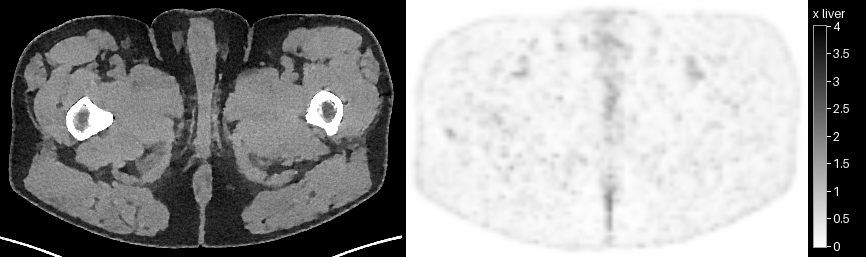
18F-FDG PET/CT, transverse slice; left: CT; right: PET, darker meaning more uptake.
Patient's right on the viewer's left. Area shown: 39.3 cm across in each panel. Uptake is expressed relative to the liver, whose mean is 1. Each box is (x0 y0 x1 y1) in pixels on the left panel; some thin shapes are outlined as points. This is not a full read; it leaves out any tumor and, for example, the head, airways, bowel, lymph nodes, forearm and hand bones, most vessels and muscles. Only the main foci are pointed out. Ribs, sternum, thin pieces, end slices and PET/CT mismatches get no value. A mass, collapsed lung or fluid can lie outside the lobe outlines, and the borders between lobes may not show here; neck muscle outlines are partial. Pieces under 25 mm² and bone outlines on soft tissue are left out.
Level of the upper thighs, below the pelvic bones.
The left gluteus maximus is at (248 155 364 229), about 0.2 x liver. Right gluteus maximus (34 156 164 231): about 0.2 x liver. Left femur, (307 89 343 134), about 0.3 x liver. Right femur (66 95 111 139): about 0.4 x liver.